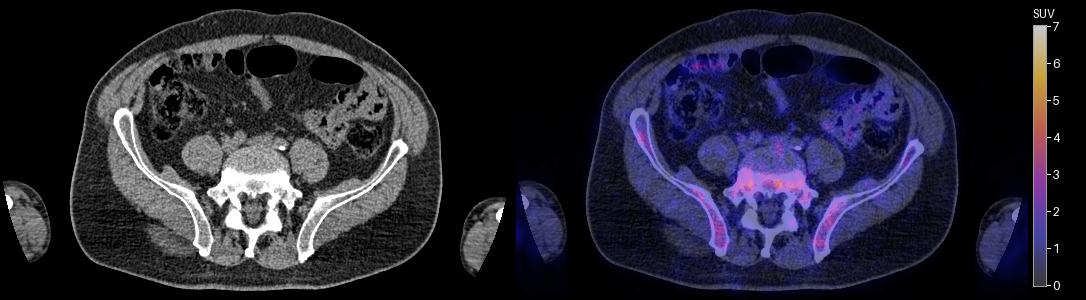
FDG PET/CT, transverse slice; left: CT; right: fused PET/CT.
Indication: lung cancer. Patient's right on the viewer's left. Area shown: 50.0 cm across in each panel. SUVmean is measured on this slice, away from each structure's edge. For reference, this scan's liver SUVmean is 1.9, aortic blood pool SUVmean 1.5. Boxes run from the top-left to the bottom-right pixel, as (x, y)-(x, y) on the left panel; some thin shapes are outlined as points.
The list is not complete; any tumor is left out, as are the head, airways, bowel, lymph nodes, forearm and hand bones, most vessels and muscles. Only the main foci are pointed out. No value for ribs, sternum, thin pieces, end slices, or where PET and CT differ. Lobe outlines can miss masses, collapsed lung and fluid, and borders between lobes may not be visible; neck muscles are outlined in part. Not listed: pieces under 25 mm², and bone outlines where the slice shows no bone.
Pelvis.
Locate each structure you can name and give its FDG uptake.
Left iliac artery: (274, 138)-(288, 149). Right iliac artery: (234, 130)-(245, 143). Left iliac vein at (248, 136)-(274, 149). Right common iliac vein: (221, 139)-(237, 152). Left deep back muscles, (258, 235)-(293, 267), SUVmean about 0.9. Right deep back muscles, (214, 228)-(245, 263), SUVmean about 0.8. Right gluteus maximus (143, 225)-(190, 255): SUVmean about 0.5. Left gluteus medius outline (400, 162) (405, 168) (404, 183) (384, 210) (336, 240) (318, 241) (318, 230) (334, 211) (364, 198): SUVmean about 0.8. Right gluteus medius, outline (111, 136) (119, 141) (130, 163) (146, 181) (176, 199) (187, 210) (193, 224) (190, 234) (178, 234) (173, 227) (132, 203) (118, 189) (107, 163) (107, 141), SUVmean about 0.8. Left psoas (289, 139)-(327, 180): SUVmean about 0.8. The left iliopsoas is at (323, 179)-(359, 193). Right psoas (184, 136)-(220, 172): SUVmean about 0.9. The right iliacus is at (163, 168)-(185, 183). The left ilium is at outline (395, 139) (402, 139) (407, 150) (379, 183) (325, 214) (314, 231) (313, 252) (301, 263) (297, 239) (317, 198) (345, 193) (371, 181) (385, 163), SUVmean about 2.0. Right ilium outline (124, 107) (133, 114) (134, 143) (143, 163) (164, 181) (193, 191) (213, 238) (207, 257) (203, 257) (194, 244) (195, 225) (188, 207) (147, 177) (124, 147) (114, 124) (115, 113): SUVmean about 2.0. The vertebra is at (226, 170)-(234, 178) and (208, 171)-(300, 207) and (244, 218)-(277, 257) and (231, 222)-(247, 230), SUVmean about 2.6.